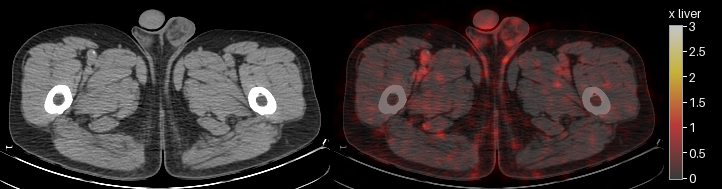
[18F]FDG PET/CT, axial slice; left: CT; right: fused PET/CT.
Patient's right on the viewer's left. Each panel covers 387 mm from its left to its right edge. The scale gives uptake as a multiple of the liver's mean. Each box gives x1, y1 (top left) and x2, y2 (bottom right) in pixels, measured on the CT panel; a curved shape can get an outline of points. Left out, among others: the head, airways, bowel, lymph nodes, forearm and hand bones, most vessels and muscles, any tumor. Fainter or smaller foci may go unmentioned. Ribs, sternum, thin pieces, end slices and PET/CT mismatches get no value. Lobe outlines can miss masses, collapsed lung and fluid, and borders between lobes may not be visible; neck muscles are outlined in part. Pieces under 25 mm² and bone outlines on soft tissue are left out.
Level of the upper thighs, below the pelvic bones.
Outlined structures:
- Left gluteus maximus: x1=192 y1=121 x2=276 y2=163; about 0.1 x liver
- Right gluteus maximus: x1=55 y1=123 x2=138 y2=167; about 0.2 x liver
- Left femur: x1=248 y1=86 x2=275 y2=114; about 0.2 x liver
- Right femur: x1=44 y1=85 x2=72 y2=113; about 0.1 x liver